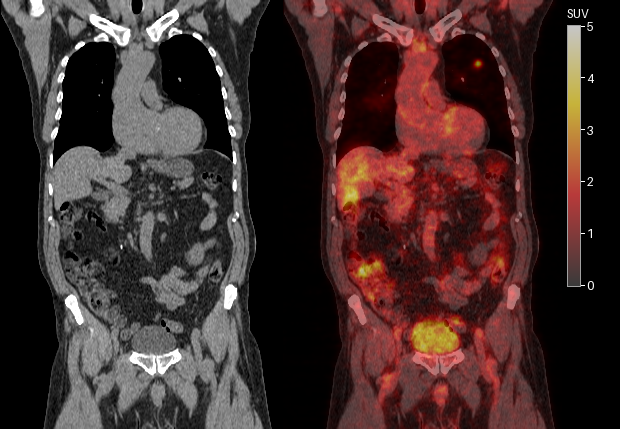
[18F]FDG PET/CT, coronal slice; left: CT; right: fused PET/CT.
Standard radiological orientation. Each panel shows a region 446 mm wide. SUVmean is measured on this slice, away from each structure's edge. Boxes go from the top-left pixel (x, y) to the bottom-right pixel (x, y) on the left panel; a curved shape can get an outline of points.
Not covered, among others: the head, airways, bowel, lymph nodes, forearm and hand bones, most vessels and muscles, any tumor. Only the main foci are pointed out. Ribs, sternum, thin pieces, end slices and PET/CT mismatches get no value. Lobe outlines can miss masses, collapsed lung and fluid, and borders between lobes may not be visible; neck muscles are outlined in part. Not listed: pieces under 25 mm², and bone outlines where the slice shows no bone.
The plane lies in the middle of the trunk.
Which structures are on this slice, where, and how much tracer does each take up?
| Structure | Location | Uptake |
|---|---|---|
| bladder | (132, 328) to (174, 353) | SUV up to 4.0 here |
| liver | (53, 146) to (131, 209) | mean SUV 2.2 |
| lower lobe of the left lung | (204, 127) to (231, 158) | mean SUV 0.1 |
| lower lobe of the right lung | (53, 126) to (111, 162) | mean SUV 0.4 |
| middle lobe of the right lung | (60, 92) to (113, 140) and (93, 92) to (103, 95) | mean SUV 0.4 |
| upper lobe of the left lung | (159, 36) to (225, 134) | mean SUV 0.3 |
| upper lobe of the right lung | (63, 41) to (114, 100) | mean SUV 0.3 |
| pancreas | (103, 195) to (128, 222) and (176, 178) to (193, 188) | mean SUV 1.6 |
| stomach with its contents | (152, 159) to (193, 179) | mean SUV 1.4 |
| left lobe of the thyroid | (142, 2) to (150, 20) and (135, 15) to (137, 23) | - |
| right lobe of the thyroid | (121, 0) to (134, 23) | - |
| heart muscle | outline (173, 105) (185, 105) (193, 109) (197, 112) (202, 124) (202, 138) (197, 147) (191, 153) (180, 154) (179, 156) (167, 156) (161, 153) (152, 138) (152, 133) (155, 133) (170, 150) (188, 148) (195, 140) (196, 124) (194, 118) (187, 111) (176, 110) (167, 117) (161, 117) (161, 112) | mean SUV 1.3 |
| right atrium | (111, 109) to (151, 151) | mean SUV 1.2 |
| left ventricle | (151, 111) to (196, 149) | mean SUV 1.6 |
| right ventricle | (145, 144) to (154, 151) | - |
| aorta | (117, 51) to (154, 128) and (139, 210) to (154, 261) | mean SUV 1.5 |
| left femoral artery | (205, 358) to (210, 368) | - |
| left external iliac or femoral artery | (192, 328) to (199, 334) | - |
| right external iliac artery | (112, 328) to (118, 336) | - |
| left external iliac or femoral vein | (190, 333) to (203, 366) | - |
| right external iliac or femoral vein | (114, 335) to (118, 351) | - |
| IVC | (117, 146) to (135, 164) | mean SUV 1.6 |
| portal or splenic vein | outline (93, 176) (96, 178) (104, 178) (107, 182) (113, 182) (123, 187) (125, 192) (119, 194) (114, 190) (110, 190) (92, 179) and (171, 185) to (175, 190) | mean SUV 1.6 |
| pulmonary artery | (141, 81) to (158, 106) | mean SUV 1.4 |
| left iliopsoas muscle | (200, 292) to (230, 361) | mean SUV 0.9 |
| right iliopsoas muscle | (82, 311) to (111, 376) | mean SUV 0.9 |
| left pubis | (156, 348) to (180, 374) | mean SUV 1.4 |
| left iliac bone | (225, 283) to (236, 308) | mean SUV 1.3 |
| right pubis | (129, 352) to (155, 374) | mean SUV 1.4 |
| right iliac bone | (65, 294) to (83, 323) | mean SUV 1.2 |
| left clavicle | (147, 9) to (177, 40) | mean SUV 0.7 |
| right clavicle | (90, 15) to (129, 44) | mean SUV 0.9 |
| right humerus | (30, 0) to (43, 16) | - |
| right ribs | (95, 34) to (107, 40) and (76, 41) to (83, 50) and (61, 56) to (67, 66) and (58, 73) to (62, 81) and (57, 92) to (62, 100) and (56, 109) to (60, 119) and (51, 127) to (56, 138) and (49, 154) to (52, 166) and (49, 184) to (51, 194) | - |
| left ribs | (169, 28) to (180, 36) and (193, 32) to (200, 38) and (208, 47) to (214, 55) and (216, 66) to (221, 76) and (222, 88) to (225, 98) and (225, 107) to (230, 119) and (228, 126) to (235, 136) and (232, 152) to (235, 162) and (233, 180) to (235, 190) | - |